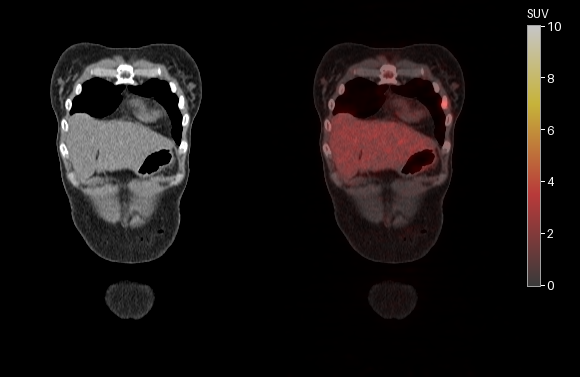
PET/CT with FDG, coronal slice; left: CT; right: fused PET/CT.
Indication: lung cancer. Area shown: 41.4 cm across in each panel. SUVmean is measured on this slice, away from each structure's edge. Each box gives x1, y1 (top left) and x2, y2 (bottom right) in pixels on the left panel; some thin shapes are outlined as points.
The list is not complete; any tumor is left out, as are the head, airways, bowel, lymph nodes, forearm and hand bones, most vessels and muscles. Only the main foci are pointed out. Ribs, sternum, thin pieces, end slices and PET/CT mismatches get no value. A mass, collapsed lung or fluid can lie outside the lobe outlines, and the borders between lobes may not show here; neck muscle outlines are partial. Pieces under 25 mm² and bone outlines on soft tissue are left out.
The plane lies in the front part of the trunk.
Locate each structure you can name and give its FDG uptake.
Outlined structures:
- Liver: x1=67 y1=113 x2=171 y2=179; SUVmean 2.1
- Right middle lobe: x1=71 y1=79 x2=122 y2=115; SUVmean 0.4
- Left upper lobe: outline 152,79 167,84 170,93 174,94 176,98 176,108 181,114 181,134 178,142 172,136 171,129 173,124 165,107 153,95 146,97 145,95 133,93 130,89 130,86 143,86; SUVmean 0.3
- Stomach: x1=135 y1=148 x2=173 y2=177; SUVmean 0.8
- Right ventricle: x1=132 y1=99 x2=157 y2=121
- Sternum: x1=116 y1=64 x2=132 y2=83
- Right ribs: x1=76 y1=84 x2=80 y2=93 and x1=65 y1=99 x2=70 y2=108 and x1=61 y1=120 x2=66 y2=128 and x1=60 y1=144 x2=67 y2=155
- Left ribs: x1=170 y1=83 x2=175 y2=91 and x1=179 y1=98 x2=182 y2=108 and x1=182 y1=114 x2=187 y2=125 and x1=179 y1=143 x2=186 y2=151